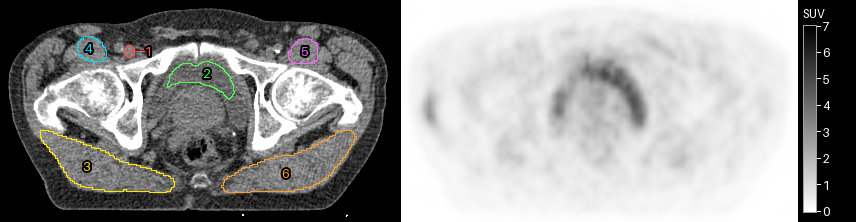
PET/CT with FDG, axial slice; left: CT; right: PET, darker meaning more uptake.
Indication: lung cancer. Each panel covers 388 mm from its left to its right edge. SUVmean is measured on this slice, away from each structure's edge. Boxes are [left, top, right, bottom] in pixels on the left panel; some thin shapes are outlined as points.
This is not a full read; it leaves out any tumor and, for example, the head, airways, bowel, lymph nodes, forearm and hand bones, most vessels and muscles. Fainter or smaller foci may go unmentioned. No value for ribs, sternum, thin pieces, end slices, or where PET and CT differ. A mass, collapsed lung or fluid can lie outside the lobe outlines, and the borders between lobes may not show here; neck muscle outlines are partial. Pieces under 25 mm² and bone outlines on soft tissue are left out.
Pelvic level.
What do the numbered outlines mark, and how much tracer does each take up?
1: right femoral vein
2: bladder, SUV up to 5.0 here
3: right gluteus maximus, mean SUV 0.6
4: right iliopsoas muscle, mean SUV 0.6
5: left iliopsoas muscle, mean SUV 1.0
6: left gluteus maximus, mean SUV 0.6
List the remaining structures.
Left external iliac or femoral artery: [274, 44, 282, 52]
Right femoral artery: [114, 42, 123, 52]
Left external iliac or femoral vein: [264, 47, 274, 58]
Left acetabulum, superior pubic ramus and ischium: outline 203,42 233,48 254,61 285,65 279,78 266,82 263,97 284,115 296,119 296,127 281,135 273,146 262,151 254,149 257,84 250,75 237,74 229,69 225,61 201,55; mean SUV 1.0
Right acetabulum, superior pubic ramus and ischium: outline 191,42 196,45 194,54 178,55 168,69 143,79 140,84 142,141 136,149 121,146 101,124 134,97 131,85 120,77 118,65 145,61 166,48; mean SUV 1.0
Coccyx or lowest sacrum: [192, 173, 206, 186]
Left femur: [272, 68, 362, 125]; mean SUV 0.7
Right femur: [33, 68, 124, 131]; mean SUV 0.7
Increased uptake in or close to the bladder lies at [197, 68, 240, 118]; SUV up to 5.0 here.